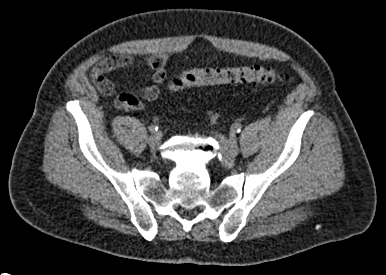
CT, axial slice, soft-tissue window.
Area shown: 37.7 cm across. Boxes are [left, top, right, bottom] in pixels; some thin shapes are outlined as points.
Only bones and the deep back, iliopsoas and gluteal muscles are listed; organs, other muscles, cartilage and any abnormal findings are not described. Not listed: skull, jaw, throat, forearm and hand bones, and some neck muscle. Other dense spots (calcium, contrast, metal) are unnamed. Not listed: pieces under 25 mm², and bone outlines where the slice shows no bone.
Pelvic level.
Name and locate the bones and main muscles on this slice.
The left ilium is at outline 307,111 312,111 312,115 304,123 294,161 270,180 250,208 237,235 229,241 222,241 219,227 231,208 244,196 245,179 250,174 263,173 275,162 288,136. Right ilium: outline 71,100 77,100 104,159 121,173 134,171 132,182 135,190 157,223 157,232 152,238 147,239 139,232 121,194 82,150 78,122 67,109. Sacrum at [133, 148, 243, 230]. Left deep back muscles: [193, 222, 215, 239]. The right deep back muscles are at [159, 217, 181, 239]. The left gluteus maximus is at [245, 210, 309, 238]. Right gluteus maximus at [78, 205, 130, 233]. Left gluteus medius at outline 327,125 334,130 340,156 340,179 334,189 266,216 251,215 276,183 291,176 307,161 319,133. Right gluteus medius: outline 54,125 63,131 67,150 75,161 120,196 126,207 123,212 111,212 97,202 62,189 47,178 42,156 48,128. Left gluteus minimus: outline 312,119 320,120 321,129 312,143 311,152 297,170 281,176 298,156 305,123. The right gluteus minimus is at outline 64,114 72,119 78,144 95,170 85,167 71,153 62,127. The left iliopsoas is at [239, 102, 301, 170]. The right iliopsoas is at [87, 106, 146, 169]. The vertebra is at [162, 137, 197, 147] and [207, 137, 217, 145].